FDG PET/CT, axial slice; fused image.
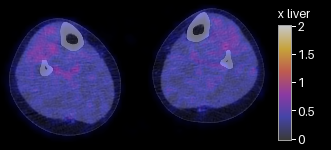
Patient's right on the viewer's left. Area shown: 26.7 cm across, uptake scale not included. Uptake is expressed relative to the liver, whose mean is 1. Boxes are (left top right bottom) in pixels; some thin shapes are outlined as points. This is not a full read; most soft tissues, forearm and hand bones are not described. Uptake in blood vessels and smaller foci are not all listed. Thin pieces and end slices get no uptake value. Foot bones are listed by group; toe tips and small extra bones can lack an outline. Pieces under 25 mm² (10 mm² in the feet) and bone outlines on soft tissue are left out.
Lower legs.
Structures:
- Left fibula: (221 50 232 68)
- Right fibula: (40 60 52 76)
- Left tibia: (187 12 209 42); about 0.1 x liver
- Right tibia: (60 22 83 51); about 0.1 x liver